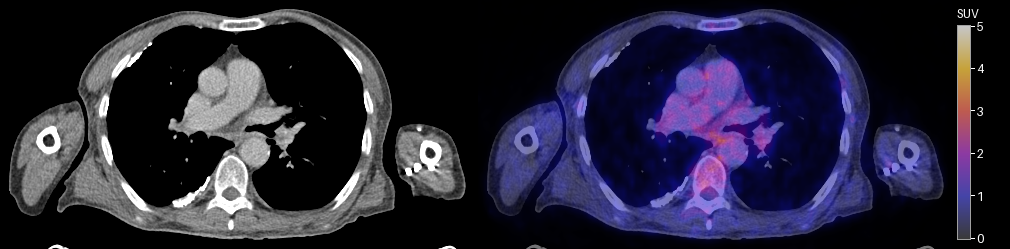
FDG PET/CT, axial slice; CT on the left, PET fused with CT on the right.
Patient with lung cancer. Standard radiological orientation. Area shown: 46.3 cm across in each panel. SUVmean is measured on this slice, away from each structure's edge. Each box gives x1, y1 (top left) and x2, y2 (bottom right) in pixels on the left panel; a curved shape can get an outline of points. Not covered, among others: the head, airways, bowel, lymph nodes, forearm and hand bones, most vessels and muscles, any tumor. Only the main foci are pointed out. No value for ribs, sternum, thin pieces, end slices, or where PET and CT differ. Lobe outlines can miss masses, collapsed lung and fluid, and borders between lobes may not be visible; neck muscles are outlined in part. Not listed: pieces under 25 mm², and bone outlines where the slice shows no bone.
Thoracic level.
[{"structure": "lower lobe of the left lung", "location": "x1=253 y1=138 x2=360 y2=208", "uptake": "mean SUV 0.4"}, {"structure": "lower lobe of the right lung", "location": "x1=113 y1=138 x2=232 y2=206", "uptake": "mean SUV 0.5"}, {"structure": "upper lobe of the left lung", "location": "x1=235 y1=24 x2=365 y2=146", "uptake": "mean SUV 0.4"}, {"structure": "upper lobe of the right lung", "location": "x1=107 y1=27 x2=234 y2=146", "uptake": "mean SUV 0.3"}, {"structure": "aorta", "location": "x1=239 y1=138 x2=269 y2=166 and x1=198 y1=67 x2=226 y2=95", "uptake": "mean SUV 1.4"}, {"structure": "pulmonary artery", "location": "x1=186 y1=58 x2=260 y2=129 and x1=281 y1=132 x2=295 y2=146", "uptake": "mean SUV 1.5"}, {"structure": "left paraspinal muscles", "location": "x1=236 y1=212 x2=271 y2=229", "uptake": "mean SUV 0.8"}, {"structure": "right paraspinal muscles", "location": "x1=189 y1=209 x2=226 y2=228", "uptake": "mean SUV 0.9"}, {"structure": "left humerus", "location": "x1=420 y1=140 x2=441 y2=168", "uptake": "mean SUV 0.7"}, {"structure": "right humerus", "location": "x1=37 y1=126 x2=59 y2=153", "uptake": "mean SUV 0.6"}, {"structure": "sternum", "location": "x1=222 y1=18 x2=262 y2=30"}, {"structure": "vertebrae (parts of two levels)", "location": "x1=206 y1=156 x2=252 y2=212 and x1=229 y1=219 x2=232 y2=228", "uptake": "mean SUV 1.9"}, {"structure": "right ribs", "location": "x1=112 y1=56 x2=135 y2=77 and x1=99 y1=96 x2=108 y2=117 and x1=102 y1=138 x2=112 y2=164 and x1=122 y1=185 x2=151 y2=211"}, {"structure": "left ribs", "location": "x1=344 y1=49 x2=362 y2=72 and x1=364 y1=92 x2=372 y2=112 and x1=363 y1=130 x2=369 y2=154 and x1=332 y1=175 x2=357 y2=209"}]